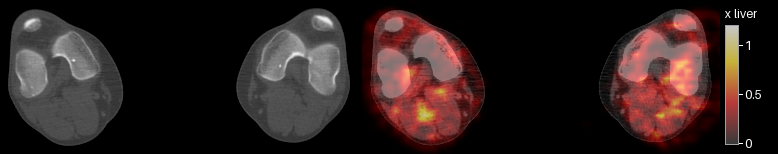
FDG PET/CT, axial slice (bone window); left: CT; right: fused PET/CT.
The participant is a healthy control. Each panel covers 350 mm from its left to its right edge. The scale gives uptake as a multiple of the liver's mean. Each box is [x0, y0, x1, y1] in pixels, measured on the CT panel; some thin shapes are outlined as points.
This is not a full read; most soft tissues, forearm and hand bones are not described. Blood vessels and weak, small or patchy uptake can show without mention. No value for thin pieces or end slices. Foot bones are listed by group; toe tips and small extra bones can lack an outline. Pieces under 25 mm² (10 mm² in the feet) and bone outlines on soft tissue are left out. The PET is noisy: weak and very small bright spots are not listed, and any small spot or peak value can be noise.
Knee region.
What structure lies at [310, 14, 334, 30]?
Left patella, mean uptake 0.3 times the liver's.
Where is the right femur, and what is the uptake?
At [49, 30, 99, 81] and [15, 48, 48, 98]; mean uptake 0.2 times the liver's.
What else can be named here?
Right patella: [22, 17, 41, 31]
Left femur: [257, 29, 340, 95]; mean uptake 0.3 times the liver's